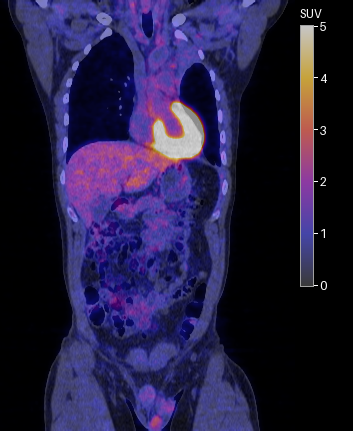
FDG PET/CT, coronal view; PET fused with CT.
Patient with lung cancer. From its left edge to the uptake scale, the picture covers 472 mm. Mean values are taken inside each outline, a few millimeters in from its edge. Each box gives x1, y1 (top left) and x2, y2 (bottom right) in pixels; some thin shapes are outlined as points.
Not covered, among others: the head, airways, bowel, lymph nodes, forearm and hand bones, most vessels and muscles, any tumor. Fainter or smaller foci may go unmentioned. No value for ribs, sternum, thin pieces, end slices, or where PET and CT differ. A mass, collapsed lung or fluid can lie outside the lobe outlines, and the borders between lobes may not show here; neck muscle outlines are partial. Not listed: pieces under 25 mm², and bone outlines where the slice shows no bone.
The plane lies in the middle of the trunk.
Outlined structures:
Gallbladder: x1=89 y1=195 x2=111 y2=220; SUVmean 1.1
Liver: x1=65 y1=142 x2=178 y2=226; SUVmean 2.1
Left lower lobe: x1=202 y1=133 x2=219 y2=164; SUVmean 0.6
Right lower lobe: x1=67 y1=116 x2=126 y2=160; SUVmean 0.4
Right middle lobe: x1=69 y1=97 x2=132 y2=130; SUVmean 0.4
Left upper lobe: x1=180 y1=64 x2=218 y2=143; SUVmean 0.8
Right upper lobe: x1=69 y1=34 x2=132 y2=102; SUVmean 0.4
Pancreas: x1=132 y1=195 x2=165 y2=213; SUVmean 1.3
Stomach: x1=157 y1=161 x2=191 y2=201 and x1=117 y1=206 x2=132 y2=218; SUVmean 1.1
Left thyroid lobe: x1=152 y1=2 x2=158 y2=23
Right thyroid lobe: x1=138 y1=15 x2=140 y2=21
Myocardium: outline 170,109 179,109 186,112 198,127 201,137 200,149 193,155 178,155 177,153 166,151 156,140 157,124 164,140 172,148 188,152 196,147 197,137 193,127 184,117 172,113; above SUV 5, the top of the scale
Right atrium: x1=129 y1=105 x2=155 y2=141; SUVmean 1.5
Left ventricle: x1=157 y1=111 x2=196 y2=151; above SUV 5, the top of the scale
Right ventricle: x1=149 y1=139 x2=159 y2=147
Aorta: x1=146 y1=84 x2=165 y2=111 and x1=148 y1=49 x2=165 y2=74; SUVmean 1.4
Portal and splenic vein: x1=119 y1=178 x2=125 y2=183
Pulmonary artery: x1=152 y1=71 x2=173 y2=93; SUVmean 1.4
Right iliopsoas: x1=80 y1=352 x2=92 y2=368
Left clavicle: x1=172 y1=13 x2=184 y2=25; SUVmean 0.8
Right clavicle: x1=97 y1=13 x2=110 y2=23; SUVmean 0.6
Left humerus: x1=243 y1=0 x2=254 y2=6
Right humerus: x1=35 y1=0 x2=47 y2=8
Right ribs: x1=100 y1=28 x2=111 y2=38 and x1=84 y1=45 x2=90 y2=53 and x1=72 y1=62 x2=78 y2=70 and x1=66 y1=79 x2=71 y2=87 and x1=63 y1=94 x2=68 y2=102 and x1=65 y1=114 x2=68 y2=125 and x1=63 y1=137 x2=66 y2=153 and x1=60 y1=171 x2=64 y2=183 and x1=67 y1=208 x2=76 y2=220
Left ribs: x1=175 y1=30 x2=186 y2=40 and x1=199 y1=51 x2=202 y2=59 and x1=210 y1=71 x2=214 y2=80 and x1=215 y1=90 x2=218 y2=100 and x1=217 y1=111 x2=221 y2=123 and x1=220 y1=131 x2=224 y2=143 and x1=221 y1=152 x2=225 y2=164 and x1=222 y1=180 x2=226 y2=194 and x1=213 y1=210 x2=218 y2=218